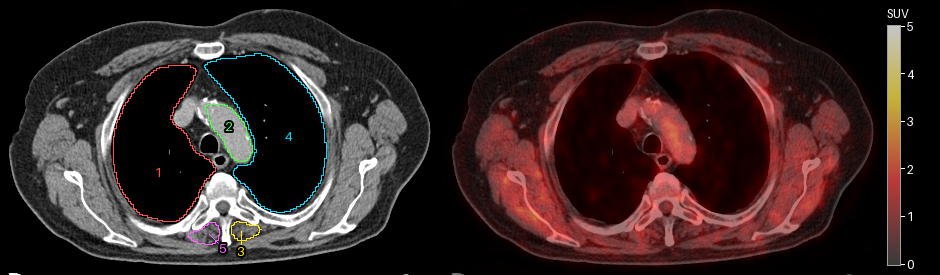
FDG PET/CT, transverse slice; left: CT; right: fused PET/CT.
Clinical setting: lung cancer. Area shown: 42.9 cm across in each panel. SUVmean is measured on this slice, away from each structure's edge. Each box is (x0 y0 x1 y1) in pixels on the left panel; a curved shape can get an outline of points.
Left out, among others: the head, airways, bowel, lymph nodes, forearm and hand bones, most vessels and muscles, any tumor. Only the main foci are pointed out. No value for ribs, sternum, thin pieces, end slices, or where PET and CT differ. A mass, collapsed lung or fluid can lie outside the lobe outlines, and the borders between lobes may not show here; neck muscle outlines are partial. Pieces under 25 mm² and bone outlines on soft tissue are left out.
Chest.
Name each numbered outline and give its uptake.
1: right upper lobe, SUVmean 0.4
2: aorta, SUVmean 1.7
3: left deep back muscles, SUVmean 0.8
4: left upper lobe, SUVmean 0.4
5: right deep back muscles, SUVmean 1.2
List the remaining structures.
Left scapula: outline 372,158 376,163 365,172 362,191 346,218 353,228 346,232 329,232 310,238 311,233 327,231 341,220 361,190 359,165; SUVmean 1.0
Right scapula: outline 65,171 75,171 80,175 87,206 112,231 130,239 134,245 105,239 109,233 107,228 85,207 79,186 65,177
Sternum: (195 42 223 58)
Vertebrae (parts of two levels): (207 173 235 194) and (193 199 218 229) and (227 199 258 224) and (220 219 230 244)
Right ribs: outline 123,93 121,106 110,135 110,143 106,145 103,155 103,124 and outline 203,195 207,203 205,208 184,231 159,234 142,228 134,221 156,229 166,229 190,215
Left ribs: outline 293,65 315,85 319,92 323,93 329,104 330,118 324,117 316,98 301,76 297,74 and outline 328,184 320,204 298,223 265,221 239,202 240,191 243,191 264,211 296,215 312,205